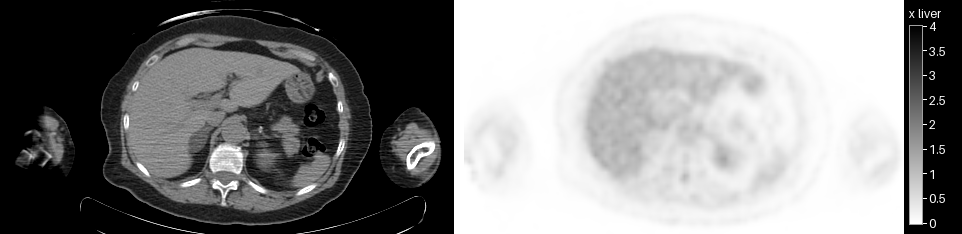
18F-FDG PET/CT, transverse slice; left: CT; right: PET, darker meaning more uptake.
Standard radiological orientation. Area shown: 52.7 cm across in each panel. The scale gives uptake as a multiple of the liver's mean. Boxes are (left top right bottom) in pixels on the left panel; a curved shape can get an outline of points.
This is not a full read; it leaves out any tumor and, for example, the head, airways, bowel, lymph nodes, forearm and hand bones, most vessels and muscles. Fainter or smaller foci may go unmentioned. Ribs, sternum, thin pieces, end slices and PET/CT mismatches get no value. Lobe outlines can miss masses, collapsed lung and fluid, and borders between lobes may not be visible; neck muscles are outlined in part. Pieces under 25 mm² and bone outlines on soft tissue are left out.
Abdominal level.
Right adrenal gland at (195 127 211 142). Left kidney: (257 150 275 168). Liver (129 47 300 177): here 1.0 times the whole liver's mean. The pancreas is at (273 117 300 155), mean uptake 0.4 times the liver's. The spleen is at (291 154 329 187), mean uptake 0.6 times the liver's. The stomach is at (285 72 314 103), mean uptake 0.8 times the liver's. Aorta (221 120 246 144): mean uptake 0.9 times the liver's. Inferior vena cava at (206 111 224 126). Portal and splenic vein at (188 94 220 108). Left deep back muscles, (228 188 280 210), mean uptake 0.4 times the liver's. Right deep back muscles, (165 185 218 203), mean uptake 0.5 times the liver's. Left humerus (407 142 434 168): mean uptake 0.2 times the liver's. Vertebra: (210 145 242 173) and outline 215,182 219,182 224,186 231,182 236,182 237,184 235,189 231,188 226,192 223,205 220,190 213,187. The right ribs are at (133 82 137 90) and (124 115 127 127) and (137 163 147 174) and (181 179 200 186). Left ribs: (329 74 337 85) and (338 100 342 112) and (337 136 344 155) and (248 182 266 192) and (294 184 315 196).